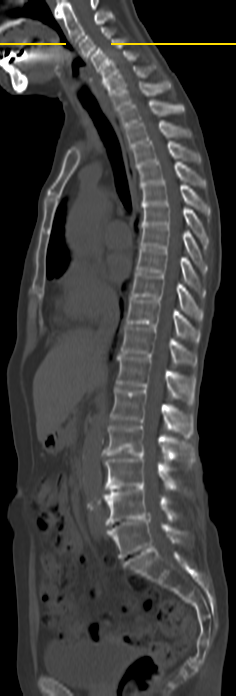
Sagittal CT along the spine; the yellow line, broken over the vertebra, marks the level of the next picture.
The line runs through the body of C3.
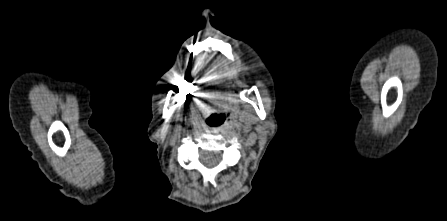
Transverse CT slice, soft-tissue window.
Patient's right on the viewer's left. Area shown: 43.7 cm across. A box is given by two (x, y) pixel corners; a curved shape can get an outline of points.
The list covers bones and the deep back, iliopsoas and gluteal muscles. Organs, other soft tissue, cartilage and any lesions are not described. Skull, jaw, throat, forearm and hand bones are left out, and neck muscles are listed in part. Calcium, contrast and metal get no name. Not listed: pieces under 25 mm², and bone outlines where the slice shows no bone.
The C3 vertebra is at (182, 134)-(240, 162). Part of C4 at outline (182, 145) (197, 154) (197, 161) (204, 168) (213, 169) (224, 160) (235, 164) (227, 164) (213, 175) (215, 185) (209, 180) (205, 184) (197, 168) (184, 168) (179, 164) (178, 149). Left humerus at (381, 76)-(402, 117). The right humerus is at (48, 120)-(70, 156).